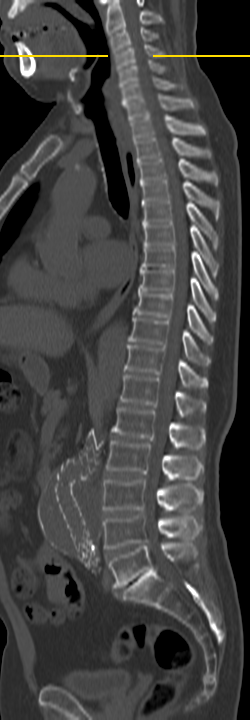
The yellow line on this side view shows where the following axial slice lies.
The line runs through the body of C4.
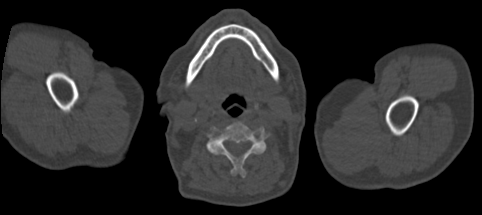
Transverse CT slice, bone window.
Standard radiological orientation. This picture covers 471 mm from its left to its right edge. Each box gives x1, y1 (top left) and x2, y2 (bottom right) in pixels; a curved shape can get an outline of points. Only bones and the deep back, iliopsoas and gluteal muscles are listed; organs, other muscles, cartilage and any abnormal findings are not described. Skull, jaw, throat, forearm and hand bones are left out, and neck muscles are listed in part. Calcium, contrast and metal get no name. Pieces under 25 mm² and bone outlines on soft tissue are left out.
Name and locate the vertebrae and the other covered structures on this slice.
[{"structure": "C4 vertebra", "location": "x1=207 y1=123 x2=269 y2=178"}, {"structure": "left humerus", "location": "x1=385 y1=94 x2=418 y2=137"}, {"structure": "right humerus", "location": "x1=46 y1=71 x2=78 y2=113"}]